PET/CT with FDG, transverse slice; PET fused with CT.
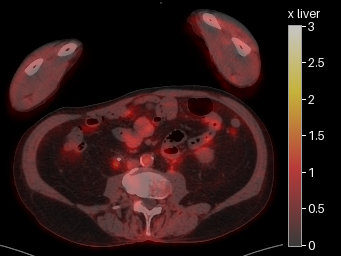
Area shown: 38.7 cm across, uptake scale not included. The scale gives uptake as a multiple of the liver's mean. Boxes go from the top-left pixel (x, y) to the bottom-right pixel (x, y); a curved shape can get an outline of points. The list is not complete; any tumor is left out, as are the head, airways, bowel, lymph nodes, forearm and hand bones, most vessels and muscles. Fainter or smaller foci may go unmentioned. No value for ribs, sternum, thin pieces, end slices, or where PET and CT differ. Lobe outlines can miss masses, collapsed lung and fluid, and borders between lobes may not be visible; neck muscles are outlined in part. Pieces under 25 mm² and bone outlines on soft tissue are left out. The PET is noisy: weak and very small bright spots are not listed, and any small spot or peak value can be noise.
Abdomen.
Anatomy and uptake:
- Left kidney: (195, 147) to (213, 163)
- Aorta: (140, 154) to (153, 166); mean uptake 1.0 times the liver's
- Inferior vena cava: (127, 158) to (138, 167)
- Left deep back muscles: (153, 212) to (194, 235); mean uptake 0.5 times the liver's
- Right deep back muscles: (99, 211) to (143, 238); mean uptake 0.3 times the liver's
- Left psoas: (169, 172) to (185, 203); mean uptake 0.3 times the liver's
- Right psoas: (107, 175) to (121, 199); mean uptake 0.3 times the liver's
- Vertebra: (132, 175) to (170, 198) and outline (138, 204) (149, 211) (160, 207) (159, 212) (151, 217) (150, 223) (148, 224) (150, 234) (146, 233) (146, 218) (142, 211) (137, 210) and (113, 206) to (119, 208); mean uptake 0.5 times the liver's